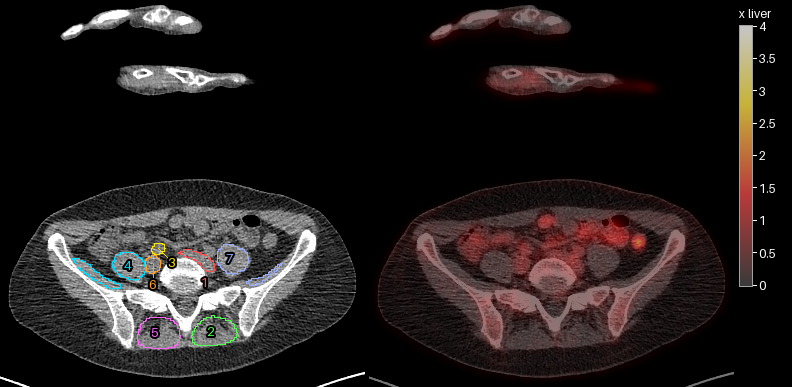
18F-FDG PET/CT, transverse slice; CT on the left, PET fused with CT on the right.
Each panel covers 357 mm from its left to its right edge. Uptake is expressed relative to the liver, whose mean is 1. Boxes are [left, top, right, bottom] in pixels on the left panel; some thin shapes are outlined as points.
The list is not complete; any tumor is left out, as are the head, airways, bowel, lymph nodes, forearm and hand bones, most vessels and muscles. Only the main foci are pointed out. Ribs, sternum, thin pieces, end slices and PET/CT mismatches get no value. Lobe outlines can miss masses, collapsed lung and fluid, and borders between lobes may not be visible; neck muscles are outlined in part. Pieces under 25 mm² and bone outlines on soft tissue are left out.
Pelvis.
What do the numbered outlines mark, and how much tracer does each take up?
1: left iliac vein, mean uptake 0.8 times the liver's
2: left deep back muscles, mean uptake 0.2 times the liver's
3: right iliac artery
4: right psoas and iliacus, mean uptake 0.2 times the liver's
5: right deep back muscles, mean uptake 0.2 times the liver's
6: right iliac vein
7: left psoas and iliacus, mean uptake 0.2 times the liver's
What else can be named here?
Left iliac artery: [203, 246, 214, 256]
Right gluteus maximus: [105, 331, 110, 336]
Left gluteus medius: outline 303,258 308,258 308,270 301,282 274,310 262,314 262,304 269,292; mean uptake 0.2 times the liver's
Right gluteus medius: outline 54,258 104,300 111,314 110,322 105,322 82,300 69,293 52,270; mean uptake 0.2 times the liver's
Left ilium: outline 306,229 314,235 314,250 265,294 257,309 257,322 246,336 238,322 238,315 246,302 245,288 257,288 279,274 294,256 298,240; mean uptake 0.6 times the liver's
Right ilium: outline 54,234 63,238 68,256 80,271 103,288 122,294 120,300 133,318 130,347 121,344 120,338 112,331 114,317 105,298 66,267 53,250 49,250 49,238; mean uptake 0.5 times the liver's
Sacrum: outline 231,286 239,286 239,294 234,300 228,305 218,300 214,305 200,307 187,331 181,330 168,308 143,308 126,296 126,291 134,289 164,295 177,313 187,318 194,313 200,295 216,294 218,289; mean uptake 0.5 times the liver's
Vertebra: [160, 258, 207, 283] and [203, 306, 213, 310]; mean uptake 0.6 times the liver's